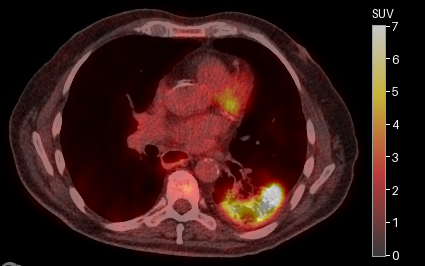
[18F]FDG PET/CT, axial view; fused image.
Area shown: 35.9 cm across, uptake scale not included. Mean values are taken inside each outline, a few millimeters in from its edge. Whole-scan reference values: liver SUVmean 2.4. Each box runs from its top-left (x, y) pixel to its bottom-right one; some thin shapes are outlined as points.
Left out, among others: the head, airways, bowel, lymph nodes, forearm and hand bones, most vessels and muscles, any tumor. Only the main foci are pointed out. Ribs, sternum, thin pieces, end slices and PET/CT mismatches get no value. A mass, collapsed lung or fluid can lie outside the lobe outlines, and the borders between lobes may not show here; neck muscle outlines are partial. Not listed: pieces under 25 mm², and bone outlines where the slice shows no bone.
Chest.
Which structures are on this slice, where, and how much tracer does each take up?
| Structure | Location | Uptake |
|---|---|---|
| lower lobe of the right lung | (85, 151) to (165, 221) | mean SUV 0.7, well below the liver |
| upper lobe of the left lung | (214, 39) to (305, 188) | mean SUV 0.5, well below the liver |
| upper lobe of the right lung | (60, 36) to (198, 199) | mean SUV 0.4, well below the liver |
| heart muscle | (217, 76) to (251, 107) | SUV up to 5.4 here |
| left atrium | (175, 116) to (224, 147) | mean SUV 1.9, below the liver |
| right atrium | (154, 79) to (165, 101) | - |
| right ventricle | (191, 54) to (230, 90) | mean SUV 1.6, below the liver |
| aorta | (165, 83) to (205, 115) and (194, 159) to (219, 182) | mean SUV 1.9, below the liver |
| pulmonary artery | (137, 129) to (161, 145) | - |
| left paraspinal muscles | (185, 223) to (221, 242) | mean SUV 1.0 |
| right paraspinal muscles | (142, 220) to (174, 239) | mean SUV 1.1 |
| left scapula | (310, 165) to (333, 191) | - |
| right scapula | (33, 132) to (52, 173) | - |
| sternum | (169, 24) to (206, 36) | - |
| vertebrae (parts of two levels) | outline (178, 171) (190, 176) (195, 184) (198, 189) (196, 207) (214, 220) (214, 229) (209, 229) (198, 219) (173, 216) (166, 216) (156, 225) (148, 225) (149, 217) (168, 205) (168, 180) and (177, 223) to (182, 242) | mean SUV 2.4 |
| right ribs | (63, 54) to (88, 95) and (52, 114) to (61, 136) and (55, 151) to (64, 175) and (71, 188) to (85, 213) and outline (163, 198) (164, 205) (154, 211) (148, 220) (138, 227) (123, 230) (108, 227) (112, 223) (127, 222) (145, 216) | - |
| left ribs | (256, 34) to (301, 88) and (306, 122) to (313, 142) and (303, 159) to (313, 176) and (291, 185) to (302, 209) and (200, 200) to (205, 208) and (236, 223) to (274, 238) | - |
An area of increased uptake lies in the chest, left of the midline, covering (221, 182) to (284, 224); peak above the display maximum of SUV 7.